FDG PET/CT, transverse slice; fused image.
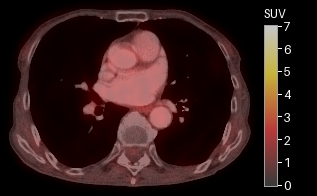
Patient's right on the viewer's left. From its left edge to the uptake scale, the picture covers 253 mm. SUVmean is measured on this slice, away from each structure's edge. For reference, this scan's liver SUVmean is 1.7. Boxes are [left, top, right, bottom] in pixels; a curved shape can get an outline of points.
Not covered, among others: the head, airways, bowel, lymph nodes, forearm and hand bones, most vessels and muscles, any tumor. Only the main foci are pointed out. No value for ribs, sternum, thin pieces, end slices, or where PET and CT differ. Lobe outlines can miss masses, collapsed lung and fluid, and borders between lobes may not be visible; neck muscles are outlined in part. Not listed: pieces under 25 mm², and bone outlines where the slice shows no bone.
Chest.
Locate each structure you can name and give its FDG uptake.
Structures:
- Lower lobe of the left lung: [154, 82, 232, 165]; mean SUV 0.4, well below the liver
- Lower lobe of the right lung: [33, 101, 126, 166]; mean SUV 0.4, well below the liver
- Middle lobe of the right lung: [28, 33, 101, 112]; mean SUV 0.3, well below the liver
- Upper lobe of the left lung: [141, 19, 230, 100]; mean SUV 0.3, well below the liver
- Upper lobe of the right lung: [48, 16, 133, 54]; mean SUV 0.3, well below the liver
- Left atrium: [110, 69, 163, 105]; mean SUV 1.4, below the liver
- Aorta: [110, 49, 135, 68] and [150, 107, 170, 128]; mean SUV 1.5, similar to the liver
- Pulmonary trunk: [133, 32, 160, 60]; mean SUV 1.5, similar to the liver
- Left paraspinal muscles: [141, 169, 172, 182]; mean SUV 0.7
- Right paraspinal muscles: [97, 166, 129, 182]; mean SUV 0.8
- Left scapula: [219, 131, 241, 160]
- Right scapula: [18, 136, 44, 162]
- Sternum: [116, 11, 147, 21]
- Vertebrae (parts of two levels): outline 133,112 143,116 150,128 156,133 155,137 148,137 147,130 133,121 125,125 125,118 and [119, 153, 127, 160] and [139, 155, 149, 161] and [117, 159, 149, 174]
- Right ribs: [28, 41, 38, 63] and [24, 93, 29, 109] and [31, 126, 39, 145] and [106, 145, 117, 161] and [47, 153, 58, 169] and [67, 169, 83, 174]
- Left ribs: [219, 44, 229, 58] and [231, 76, 238, 88] and [231, 98, 237, 111] and [222, 122, 230, 143] and [150, 147, 160, 164] and [194, 159, 210, 172]